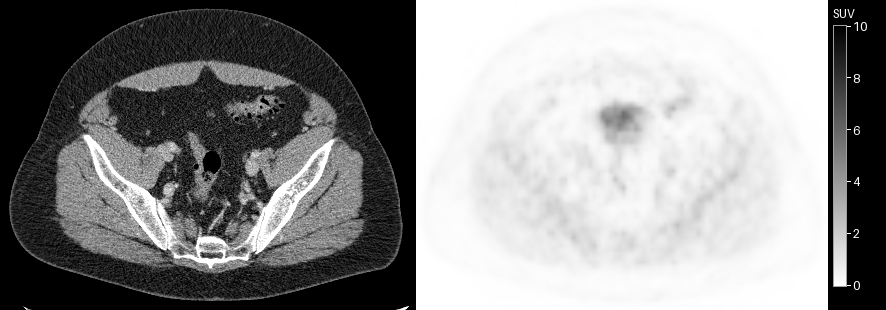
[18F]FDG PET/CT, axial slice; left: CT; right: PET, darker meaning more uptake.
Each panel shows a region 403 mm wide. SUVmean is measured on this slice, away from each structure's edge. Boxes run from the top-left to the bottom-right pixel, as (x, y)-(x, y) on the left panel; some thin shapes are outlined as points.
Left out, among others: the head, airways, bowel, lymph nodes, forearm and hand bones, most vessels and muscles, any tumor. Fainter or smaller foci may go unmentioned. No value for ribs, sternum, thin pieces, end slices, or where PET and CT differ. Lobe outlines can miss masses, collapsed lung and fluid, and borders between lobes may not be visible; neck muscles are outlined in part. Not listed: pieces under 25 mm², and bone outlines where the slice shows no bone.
Pelvic level.
The left iliac artery is at (252, 151)-(259, 157). The right iliac artery is at (166, 141)-(177, 150). The left iliac vein is at (246, 158)-(259, 176). Right iliac vein: (160, 146)-(173, 160). Left gluteus maximus (261, 224)-(357, 265): SUVmean 0.7. Right gluteus maximus, (61, 220)-(163, 265), SUVmean 0.7. Left gluteus medius, (286, 157)-(359, 236), SUVmean 0.8. The right gluteus medius is at (57, 152)-(137, 233), SUVmean 0.9. Left gluteus minimus outline (335, 147) (345, 149) (347, 159) (340, 164) (330, 185) (305, 210) (298, 211) (298, 203) (320, 179): SUVmean 0.9. Right gluteus minimus, outline (77, 144) (85, 147) (93, 170) (120, 198) (123, 210) (107, 203) (89, 185) (75, 159) (74, 147), SUVmean 0.9. The left iliopsoas is at (257, 126)-(328, 183), SUVmean 0.7. The right iliopsoas is at (92, 129)-(160, 185), SUVmean 0.7. Left ilium, outline (329, 140) (334, 140) (333, 145) (319, 179) (297, 201) (293, 213) (270, 242) (262, 250) (257, 250) (264, 209) (272, 195), SUVmean 1.4. The right ilium is at outline (83, 135) (90, 135) (99, 144) (115, 171) (154, 198) (157, 216) (167, 234) (162, 243) (157, 245) (151, 239) (132, 216) (123, 198) (98, 176) (91, 149), SUVmean 1.4. Sacrum outline (158, 204) (167, 214) (176, 239) (189, 249) (197, 245) (198, 237) (220, 238) (229, 248) (236, 248) (248, 239) (263, 211) (254, 251) (247, 259) (215, 262) (211, 267) (191, 257) (174, 257) (166, 247) (168, 231) (158, 213): SUVmean 1.1.
There is also increased uptake at (186, 109)-(215, 129) (peak SUV 5.7 in this picture).